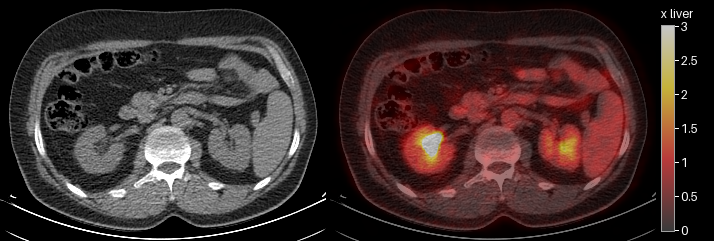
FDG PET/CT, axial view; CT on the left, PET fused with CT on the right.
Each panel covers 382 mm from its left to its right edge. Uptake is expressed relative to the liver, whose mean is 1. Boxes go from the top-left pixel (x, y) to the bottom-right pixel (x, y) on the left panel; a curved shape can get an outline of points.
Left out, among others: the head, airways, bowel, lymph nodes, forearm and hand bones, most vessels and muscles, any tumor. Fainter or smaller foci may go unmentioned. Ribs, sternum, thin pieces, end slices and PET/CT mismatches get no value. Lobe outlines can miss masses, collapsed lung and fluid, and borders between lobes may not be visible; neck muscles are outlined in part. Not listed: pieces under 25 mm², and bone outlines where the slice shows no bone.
Abdomen.
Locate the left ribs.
At (290, 131) to (298, 154) and (254, 177) to (269, 189) and (209, 183) to (223, 188).
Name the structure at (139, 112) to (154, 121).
Inferior vena cava.
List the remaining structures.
Right psoas: (135, 150) to (144, 169)
Vertebra: (145, 145) to (189, 167) and outline (181, 168) (188, 178) (186, 180) (180, 177) (174, 178) (170, 189) (168, 182) (163, 178) (148, 180) (138, 186) (134, 185) (154, 170) (170, 175)
Spleen: (251, 90) to (293, 176); mean uptake 0.8 times the liver's
Left psoas: (193, 145) to (198, 163)
Right deep back muscles: (102, 184) to (166, 215); mean uptake 0.3 times the liver's
Left kidney: (208, 124) to (249, 169); mean uptake 1.3 times the liver's
Aorta: (171, 108) to (189, 127); mean uptake 0.8 times the liver's
Left deep back muscles: (175, 180) to (241, 212); mean uptake 0.2 times the liver's
Pancreas: (131, 92) to (162, 111); mean uptake 0.8 times the liver's
Right ribs: (35, 123) to (43, 154) and (67, 183) to (85, 196) and (109, 190) to (125, 196)
Right kidney: (75, 125) to (125, 173); mean uptake 1.4 times the liver's
On PET there is increased uptake at (230, 144) to (238, 151), in or next to the left kidney (peak uptake 2.3 times the liver's mean). Increased uptake in or close to the right kidney lies at (89, 132) to (112, 160); peak over 3 x liver, where the scale ends.